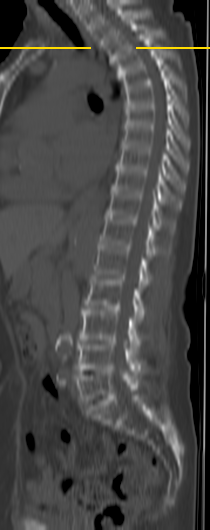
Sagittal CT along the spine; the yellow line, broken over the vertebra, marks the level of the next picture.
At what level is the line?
The line runs through the body of T3.
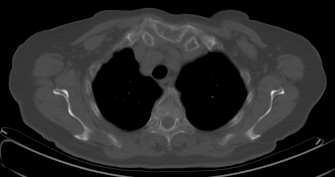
Transverse CT slice, bone window.
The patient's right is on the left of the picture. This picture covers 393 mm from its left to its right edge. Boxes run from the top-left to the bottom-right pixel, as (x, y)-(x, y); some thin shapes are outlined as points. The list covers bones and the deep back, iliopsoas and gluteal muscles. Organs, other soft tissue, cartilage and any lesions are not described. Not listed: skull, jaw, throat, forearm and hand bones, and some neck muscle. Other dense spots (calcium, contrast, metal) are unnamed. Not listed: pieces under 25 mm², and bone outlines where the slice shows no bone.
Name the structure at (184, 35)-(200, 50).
Left clavicle.
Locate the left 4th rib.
At (230, 112)-(242, 125) and (181, 113)-(194, 129).
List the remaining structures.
Left 2nd rib: (241, 72)-(249, 84)
Right clavicle: (139, 29)-(154, 45)
Right deep back muscles: (140, 133)-(165, 149)
Right 2nd rib: (90, 65)-(98, 76)
Left scapula: outline (279, 88) (283, 89) (283, 93) (274, 96) (270, 110) (255, 125) (254, 131) (259, 135) (256, 138) (231, 136) (224, 140) (230, 133) (245, 133) (268, 109) (271, 91)
Sternum: (147, 19)-(195, 41)
Right 1st rib: (113, 34)-(132, 50)
Part of T4: outline (158, 114) (164, 115) (161, 125) (165, 129) (169, 129) (174, 124) (173, 115) (176, 115) (178, 121) (191, 131) (175, 133) (169, 142) (163, 132) (146, 132) (146, 129) (156, 123)
Right 3rd rib: (86, 81)-(90, 93)
Left 3rd rib: (247, 92)-(251, 102)
Left deep back muscles: (172, 133)-(193, 148)
Right scapula: outline (55, 88) (64, 88) (68, 92) (71, 110) (91, 130) (104, 131) (112, 135) (117, 143) (100, 136) (90, 136) (89, 140) (78, 138) (76, 135) (81, 124) (68, 112) (65, 98) (53, 92)
T3 vertebra: (156, 91)-(181, 114)
Right 4th rib: (91, 102)-(100, 117) and (148, 114)-(155, 124)